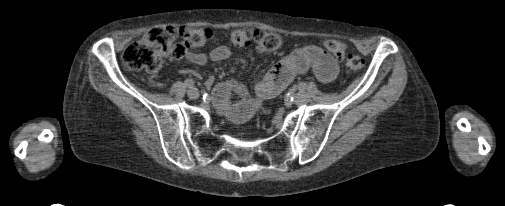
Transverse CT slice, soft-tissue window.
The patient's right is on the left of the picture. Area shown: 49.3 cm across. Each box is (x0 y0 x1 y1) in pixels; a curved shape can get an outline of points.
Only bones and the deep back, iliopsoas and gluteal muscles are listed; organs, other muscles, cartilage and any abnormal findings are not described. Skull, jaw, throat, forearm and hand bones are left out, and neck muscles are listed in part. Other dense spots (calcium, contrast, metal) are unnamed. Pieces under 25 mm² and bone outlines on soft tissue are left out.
Pelvic level.
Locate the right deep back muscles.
At (200 164 235 180).
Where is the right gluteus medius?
Outline 96,75 112,82 152,118 158,133 155,140 97,89 94,83.
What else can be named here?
Left gluteus minimus: outline 384,64 387,64 387,71 378,88 348,108 350,102 358,98 373,83
Left gluteus maximus: outline 367,121 375,124 369,137 337,158 332,165 313,174 294,175 297,170 318,161 334,142
Left gluteus medius: outline 397,64 403,67 404,84 395,100 386,108 359,118 331,140 331,132 340,116 375,95
Left iliopsoas: (297 75 363 103)
Right iliopsoas: (140 81 189 103)
Left ilium: outline 382,38 390,39 396,45 396,51 384,56 372,83 339,110 318,154 312,160 300,163 299,158 294,157 294,136 302,120 303,107 333,104 349,95 364,78
Sacrum: (182 104 302 178)
Right ilium: outline 105,36 112,36 119,71 137,92 156,104 181,104 182,138 192,159 190,168 182,168 166,157 151,110 111,78 105,64 93,51 93,45
Right gluteus maximus: outline 131,129 139,130 156,145 164,159 162,163 154,160 140,148 131,134
Left deep back muscles: (254 172 275 180)